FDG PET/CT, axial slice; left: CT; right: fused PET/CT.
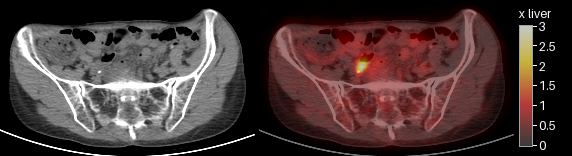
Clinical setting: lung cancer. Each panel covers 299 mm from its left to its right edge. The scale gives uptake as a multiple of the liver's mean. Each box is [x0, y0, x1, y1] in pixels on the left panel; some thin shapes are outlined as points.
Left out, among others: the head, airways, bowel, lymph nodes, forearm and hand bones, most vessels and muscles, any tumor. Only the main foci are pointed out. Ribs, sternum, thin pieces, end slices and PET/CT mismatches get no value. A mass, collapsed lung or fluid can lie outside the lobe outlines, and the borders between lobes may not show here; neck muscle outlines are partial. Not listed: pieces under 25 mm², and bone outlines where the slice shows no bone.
Pelvis.
On this slice:
- Right iliac artery: [93, 60, 98, 64]
- Left iliac vein: [156, 66, 169, 76]
- Right iliac vein: [91, 65, 99, 73]
- Left deep back muscles: [139, 128, 160, 139]
- Right deep back muscles: [100, 124, 128, 140]; mean uptake 0.4 times the liver's
- Left gluteus maximus: outline 220,92 222,102 215,113 186,132 173,133 192,110; mean uptake 0.3 times the liver's
- Right gluteus maximus: outline 39,105 66,115 84,133 74,132 48,120 37,111; mean uptake 0.4 times the liver's
- Left gluteus medius: outline 224,29 232,34 236,43 233,70 224,82 196,104 189,106 192,95 203,78 224,54; mean uptake 0.3 times the liver's
- Right gluteus medius: [13, 56, 68, 110]; mean uptake 0.4 times the liver's
- Left gluteus minimus: outline 218,31 222,40 221,53 215,65 203,76 204,71 214,56
- Left iliopsoas: outline 203,28 206,47 201,61 191,72 179,73 168,60 170,52 179,49 182,64 186,65 201,43; mean uptake 0.3 times the liver's
- Right iliopsoas: [47, 55, 92, 79]
- Left ilium: outline 207,10 217,14 212,27 215,51 195,84 182,118 168,130 166,122 172,108 173,79 191,74 206,54; mean uptake 0.5 times the liver's
- Right ilium: outline 24,27 30,28 36,55 52,73 81,83 81,98 93,124 91,131 75,120 72,109 57,84 20,52 17,36; mean uptake 0.5 times the liver's
- Sacrum: [81, 80, 172, 138]; mean uptake 0.5 times the liver's
There is increased uptake outside the named organs at [98, 61, 106, 70] (peak over 3 x liver, where the scale ends).